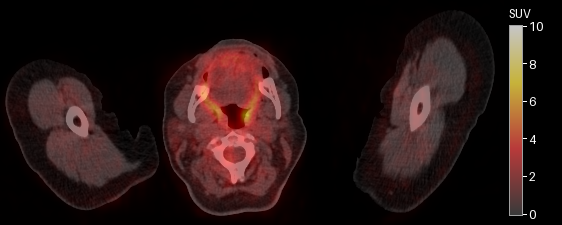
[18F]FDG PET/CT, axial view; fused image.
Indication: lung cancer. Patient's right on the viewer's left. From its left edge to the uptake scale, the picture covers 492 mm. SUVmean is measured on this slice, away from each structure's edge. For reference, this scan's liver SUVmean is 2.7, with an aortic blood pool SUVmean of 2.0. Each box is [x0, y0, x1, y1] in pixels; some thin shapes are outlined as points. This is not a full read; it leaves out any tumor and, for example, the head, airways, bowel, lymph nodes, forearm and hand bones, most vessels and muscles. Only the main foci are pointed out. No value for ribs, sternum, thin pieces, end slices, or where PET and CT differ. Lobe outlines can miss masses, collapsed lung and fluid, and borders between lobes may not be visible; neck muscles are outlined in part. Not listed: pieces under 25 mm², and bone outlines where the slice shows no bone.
Level of the upper cervical spine.
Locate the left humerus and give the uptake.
At [409, 85, 429, 131]; mean SUV 1.4.
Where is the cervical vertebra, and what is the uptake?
At [208, 133, 254, 182]; mean SUV 2.6.
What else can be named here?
Right humerus: [66, 106, 88, 137]; mean SUV 1.1
There is a focus of increased uptake at the level of the upper neck, left of the midline, in front of the spine (SUV up to 6.9 here), at [240, 77, 260, 125]. There is a focus of increased uptake at the level of the upper neck, right of the midline, in front of the spine (SUV up to 5.8 here), at [199, 74, 223, 121]. A focus of increased uptake lies at the level of the upper neck, over 4 cm in front of the spine, near the midline, at [221, 56, 240, 64]; SUV up to 4.0 here.